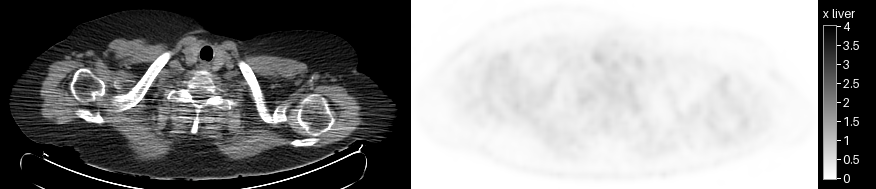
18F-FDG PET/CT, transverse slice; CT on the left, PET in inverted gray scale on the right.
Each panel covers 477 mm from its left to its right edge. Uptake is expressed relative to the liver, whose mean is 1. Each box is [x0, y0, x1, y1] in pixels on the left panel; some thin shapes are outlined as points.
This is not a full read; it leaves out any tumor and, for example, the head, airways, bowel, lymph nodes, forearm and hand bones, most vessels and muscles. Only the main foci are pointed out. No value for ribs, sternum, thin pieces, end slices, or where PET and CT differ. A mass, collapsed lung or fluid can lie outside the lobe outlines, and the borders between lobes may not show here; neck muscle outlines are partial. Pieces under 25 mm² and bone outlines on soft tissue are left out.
The slice passes through the thoracic inlet.
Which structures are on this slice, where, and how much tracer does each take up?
[{"structure": "left thyroid lobe", "location": "[213, 47, 225, 69]"}, {"structure": "right thyroid lobe", "location": "[187, 44, 200, 63]"}, {"structure": "left deep back muscles", "location": "[202, 109, 222, 133]", "uptake": "mean uptake 0.3 times the liver's"}, {"structure": "right deep back muscles", "location": "[170, 104, 189, 128]", "uptake": "mean uptake 0.4 times the liver's"}, {"structure": "left clavicle", "location": "outline 241,64 245,64 252,72 266,108 276,124 268,123 261,117"}, {"structure": "right clavicle", "location": "outline 164,54 168,54 167,59 135,104 116,110 105,103 107,98 129,92", "uptake": "mean uptake 0.5 times the liver's"}, {"structure": "left humerus", "location": "[297, 96, 333, 136]", "uptake": "mean uptake 0.3 times the liver's"}, {"structure": "right humerus", "location": "[71, 69, 103, 103]", "uptake": "mean uptake 0.4 times the liver's"}, {"structure": "left scapula", "location": "[273, 106, 286, 122] and [294, 136, 317, 145]"}, {"structure": "right scapula", "location": "[77, 108, 101, 121]"}, {"structure": "vertebrae (parts of three levels)", "location": "[195, 71, 208, 75] and [183, 77, 223, 92] and outline 181,90 187,92 197,103 219,97 228,100 230,104 224,109 217,101 212,101 198,108 189,100 175,101 168,98 172,91 and [191, 121, 197, 132]"}]